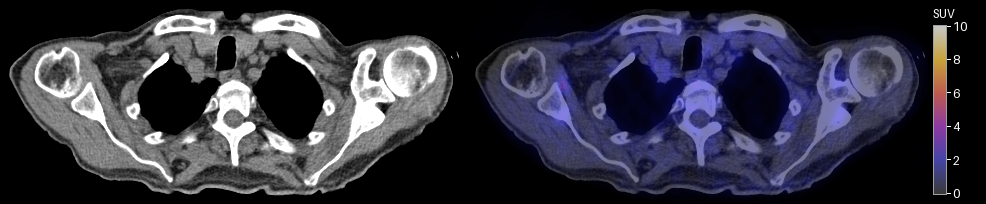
FDG PET/CT, axial slice; left: CT; right: fused PET/CT.
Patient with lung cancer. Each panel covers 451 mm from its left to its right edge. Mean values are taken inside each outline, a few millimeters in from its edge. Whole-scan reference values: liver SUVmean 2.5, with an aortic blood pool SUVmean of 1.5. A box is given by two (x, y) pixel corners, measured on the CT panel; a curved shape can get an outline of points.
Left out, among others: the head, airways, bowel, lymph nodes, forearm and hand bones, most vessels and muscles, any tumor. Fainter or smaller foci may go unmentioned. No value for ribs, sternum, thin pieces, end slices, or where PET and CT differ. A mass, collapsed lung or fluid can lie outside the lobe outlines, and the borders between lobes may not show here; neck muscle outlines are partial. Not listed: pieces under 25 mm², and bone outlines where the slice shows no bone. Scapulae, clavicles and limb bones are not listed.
The slice passes through the chest.
Structures:
Upper lobe of the left lung: (255, 55)-(320, 136); mean SUV 0.4, well below the liver
Upper lobe of the right lung: (140, 61)-(217, 131); mean SUV 0.5, well below the liver
Left paraspinal muscles: (240, 134)-(266, 157); mean SUV 1.1
Right paraspinal muscles: (195, 132)-(228, 159); mean SUV 0.7
Vertebrae (parts of two levels): (217, 80)-(248, 96) and outline (240, 95) (248, 95) (248, 114) (244, 116) (237, 108) (229, 108) (222, 115) (222, 122) (232, 129) (243, 123) (254, 124) (254, 128) (237, 141) (237, 163) (234, 165) (229, 140) (212, 124) (218, 119) (221, 100); mean SUV 1.7
Right ribs: (144, 54)-(168, 77) and (207, 98)-(217, 110) and (127, 104)-(139, 119) and (146, 132)-(163, 143)
Left ribs: (287, 49)-(314, 74) and (323, 101)-(333, 114) and (309, 132)-(324, 143) and (266, 132)-(293, 151)